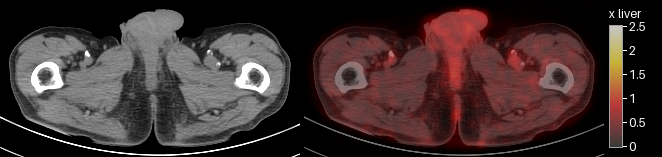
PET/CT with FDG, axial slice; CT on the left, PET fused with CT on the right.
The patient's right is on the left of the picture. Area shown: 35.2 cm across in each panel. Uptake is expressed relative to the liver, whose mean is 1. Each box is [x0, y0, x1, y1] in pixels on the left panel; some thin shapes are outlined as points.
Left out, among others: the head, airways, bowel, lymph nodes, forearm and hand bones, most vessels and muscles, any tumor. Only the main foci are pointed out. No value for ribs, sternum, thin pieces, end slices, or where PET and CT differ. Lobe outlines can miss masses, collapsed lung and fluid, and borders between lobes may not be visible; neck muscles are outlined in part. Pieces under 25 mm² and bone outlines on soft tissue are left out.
Level of the upper thighs, below the pelvic bones.
Left gluteus maximus outline 246,99 256,100 262,105 251,118 215,131 187,134 192,126 212,121: mean uptake 0.3 times the liver's. The right gluteus maximus is at [39, 99, 123, 136], mean uptake 0.3 times the liver's. Left femur [234, 62, 269, 92]: mean uptake 0.1 times the liver's. Right femur [31, 61, 63, 92]: mean uptake 0.1 times the liver's.